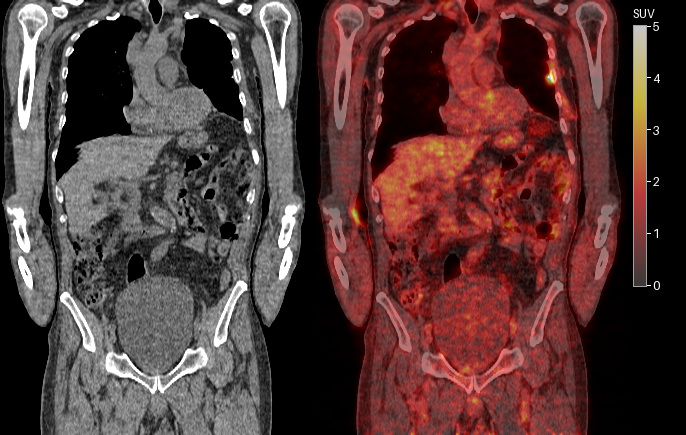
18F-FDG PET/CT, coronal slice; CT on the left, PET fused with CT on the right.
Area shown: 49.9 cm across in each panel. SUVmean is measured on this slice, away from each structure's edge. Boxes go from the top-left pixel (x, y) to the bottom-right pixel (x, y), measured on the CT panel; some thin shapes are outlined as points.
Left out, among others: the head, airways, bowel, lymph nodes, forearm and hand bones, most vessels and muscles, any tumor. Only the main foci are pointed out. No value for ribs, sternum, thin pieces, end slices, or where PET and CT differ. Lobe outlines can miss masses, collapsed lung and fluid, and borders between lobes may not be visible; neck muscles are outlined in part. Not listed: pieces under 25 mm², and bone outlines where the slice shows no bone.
The plane lies in the middle of the trunk.
[{"structure": "urinary bladder", "location": "(111, 274) to (188, 374)", "uptake": "peak SUV 3.0 in this picture"}, {"structure": "gallbladder", "location": "(93, 191) to (100, 196)"}, {"structure": "liver", "location": "(60, 135) to (170, 237)", "uptake": "SUVmean 2.2"}, {"structure": "right lower lobe", "location": "outline (70, 116) (85, 116) (116, 129) (117, 132) (100, 134) (75, 143) (72, 148) (73, 162) (56, 177) (56, 156) (63, 126)", "uptake": "SUVmean 0.2, well below the liver"}, {"structure": "right middle lobe", "location": "(65, 81) to (131, 132)", "uptake": "SUVmean 0.3, well below the liver"}, {"structure": "left upper lobe", "location": "(181, 19) to (241, 119)", "uptake": "SUVmean 0.3, well below the liver"}, {"structure": "right upper lobe", "location": "(67, 17) to (138, 89)", "uptake": "SUVmean 0.4, well below the liver"}, {"structure": "pancreas", "location": "(126, 187) to (140, 211) and (164, 154) to (179, 168)", "uptake": "SUVmean 0.9, below the liver"}, {"structure": "stomach", "location": "(178, 129) to (207, 149)", "uptake": "SUVmean 2.0, similar to the liver"}, {"structure": "myocardium", "location": "outline (178, 86) (199, 86) (210, 97) (210, 113) (200, 125) (194, 128) (173, 128) (167, 123) (161, 111) (161, 109) (165, 109) (170, 112) (172, 117) (182, 124) (191, 124) (202, 115) (205, 110) (203, 97) (196, 91) (184, 91) (179, 95) (171, 95) (171, 90)", "uptake": "SUVmean 1.3, below the liver"}, {"structure": "right atrium", "location": "(123, 90) to (154, 132)", "uptake": "SUVmean 1.5, below the liver"}, {"structure": "left ventricle", "location": "(161, 92) to (204, 123)", "uptake": "SUVmean 1.8, below the liver"}, {"structure": "right ventricle", "location": "(150, 109) to (172, 132)", "uptake": "SUVmean 1.9, similar to the liver"}, {"structure": "aorta", "location": "(134, 39) to (165, 104) and (150, 206) to (174, 226) and (151, 242) to (166, 260)", "uptake": "SUVmean 1.6, below the liver"}, {"structure": "left iliac artery", "location": "(194, 319) to (200, 329)"}, {"structure": "right iliac artery", "location": "(108, 322) to (113, 329)"}, {"structure": "left iliac vein", "location": "(194, 326) to (198, 338)"}, {"structure": "right external iliac vein", "location": "(110, 326) to (114, 342)"}, {"structure": "portal and splenic vein", "location": "(111, 176) to (139, 188) and (164, 169) to (168, 171)", "uptake": "SUVmean 1.7, below the liver"}, {"structure": "pulmonary artery", "location": "(157, 58) to (177, 85)", "uptake": "SUVmean 1.6, below the liver"}, {"structure": "left gluteus medius", "location": "(242, 324) to (248, 335)"}, {"structure": "left gluteus minimus", "location": "(230, 302) to (244, 346)", "uptake": "SUVmean 1.0"}, {"structure": "right gluteus minimus", "location": "(63, 309) to (78, 344)", "uptake": "SUVmean 0.8"}, {"structure": "left iliopsoas", "location": "outline (230, 289) (226, 305) (214, 326) (211, 339) (216, 363) (220, 367) (224, 366) (225, 362) (230, 364) (228, 380) (221, 387) (217, 387) (211, 378) (211, 358) (205, 347) (200, 344) (198, 334) (203, 311) (214, 306)", "uptake": "SUVmean 0.9"}, {"structure": "right iliopsoas", "location": "outline (78, 304) (81, 304) (100, 321) (104, 322) (107, 328) (110, 348) (104, 352) (100, 361) (96, 359) (94, 336) (82, 316) and (82, 371) to (100, 393)", "uptake": "SUVmean 0.9"}, {"structure": "left hip bone", "location": "outline (187, 349) (190, 351) (202, 349) (205, 354) (204, 365) (182, 374) (161, 393) (158, 387) (158, 375) (168, 373) (173, 367) (177, 366)", "uptake": "SUVmean 1.4"}, {"structure": "left ilium", "location": "outline (239, 279) (245, 283) (246, 288) (240, 292) (232, 307) (226, 326) (226, 338) (216, 346) (214, 337) (220, 315)", "uptake": "SUVmean 1.0"}, {"structure": "right hip bone", "location": "outline (109, 352) (114, 352) (117, 356) (126, 354) (130, 363) (139, 371) (145, 375) (155, 377) (156, 387) (153, 393) (139, 381) (128, 376) (119, 376) (116, 372) (108, 370) (106, 368) (106, 356)", "uptake": "SUVmean 1.5"}, {"structure": "right ilium", "location": "outline (65, 291) (69, 294) (83, 317) (92, 336) (94, 350) (85, 348) (82, 342) (82, 332) (77, 322) (70, 309) (60, 299) (61, 294)", "uptake": "SUVmean 1.0"}, {"structure": "left clavicle", "location": "(218, 0) to (232, 3)"}, {"structure": "right clavicle", "location": "(59, 0) to (81, 5)"}, {"structure": "left humerus", "location": "(259, 2) to (290, 108) and (285, 204) to (296, 216)", "uptake": "SUVmean 0.6"}, {"structure": "right humerus", "location": "(18, 4) to (47, 130) and (7, 208) to (23, 218)", "uptake": "SUVmean 0.7"}, {"structure": "left scapula", "location": "(238, 4) to (251, 14)", "uptake": "SUVmean 0.6"}, {"structure": "right scapula", "location": "(51, 4) to (66, 18)", "uptake": "SUVmean 1.1"}, {"structure": "right ribs", "location": "(107, 13) to (118, 20) and (88, 21) to (97, 27) and (71, 34) to (79, 40) and (65, 49) to (72, 55) and (62, 67) to (67, 78) and (62, 94) to (67, 102) and (59, 116) to (64, 128) and (53, 150) to (56, 160) and (56, 187) to (62, 201) and (61, 216) to (66, 220)"}, {"structure": "left ribs", "location": "(184, 13) to (197, 20) and (209, 21) to (217, 25) and (227, 34) to (234, 40) and (231, 49) to (238, 59) and (232, 71) to (240, 81) and (239, 94) to (244, 106) and (244, 120) to (250, 132) and (253, 150) to (257, 162) and (247, 189) to (254, 201)"}]
Focal uptake in the left lung field, in or next to the left upper lobe, at (229, 73) to (235, 83): peak above SUV 5, the top of the scale.
There is increased uptake outside the named organs at (37, 212) to (39, 216) (peak SUV 4.7 in this picture).